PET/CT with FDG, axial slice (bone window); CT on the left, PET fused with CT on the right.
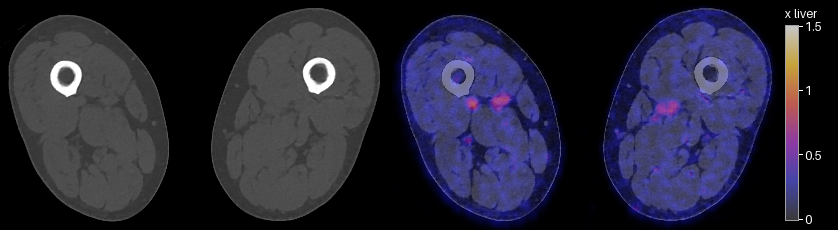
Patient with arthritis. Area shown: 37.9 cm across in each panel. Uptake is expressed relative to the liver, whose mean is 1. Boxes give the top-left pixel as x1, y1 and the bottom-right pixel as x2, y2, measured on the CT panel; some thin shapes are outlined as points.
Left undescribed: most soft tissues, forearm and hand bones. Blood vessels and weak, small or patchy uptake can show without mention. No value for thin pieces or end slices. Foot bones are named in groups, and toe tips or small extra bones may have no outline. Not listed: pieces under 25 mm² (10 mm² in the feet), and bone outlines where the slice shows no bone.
Thigh level.
Left femur x1=303 y1=56 x2=336 y2=93: about 0.1 x liver. Right femur x1=49 y1=59 x2=82 y2=97: about 0.2 x liver.